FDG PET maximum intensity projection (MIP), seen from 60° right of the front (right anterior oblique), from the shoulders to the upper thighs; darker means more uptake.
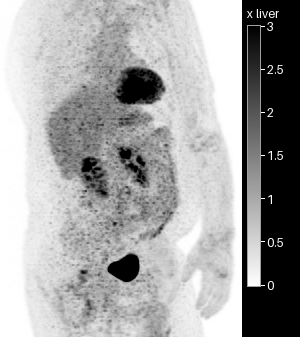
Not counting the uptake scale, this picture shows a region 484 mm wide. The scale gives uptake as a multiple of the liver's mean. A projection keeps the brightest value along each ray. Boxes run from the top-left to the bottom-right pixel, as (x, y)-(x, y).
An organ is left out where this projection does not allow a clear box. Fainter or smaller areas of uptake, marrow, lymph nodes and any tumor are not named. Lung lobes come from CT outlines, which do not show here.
| Structure | Location | Uptake |
|---|---|---|
| heart | (93, 56)-(167, 105) | peak over 3 x liver, where the scale ends |
| liver | (45, 82)-(146, 184) | projected value about 1.4 x the liver's mean |
| left kidney | (111, 139)-(154, 197) | peak over 3 x liver, where the scale ends |
| right kidney | (73, 150)-(118, 205) | peak over 3 x liver, where the scale ends |
| urinary bladder | (93, 251)-(142, 291) | peak over 3 x liver, where the scale ends |
There is also increased uptake at (79, 269)-(87, 274) on this projection (peak over 3 x liver, where the scale ends).